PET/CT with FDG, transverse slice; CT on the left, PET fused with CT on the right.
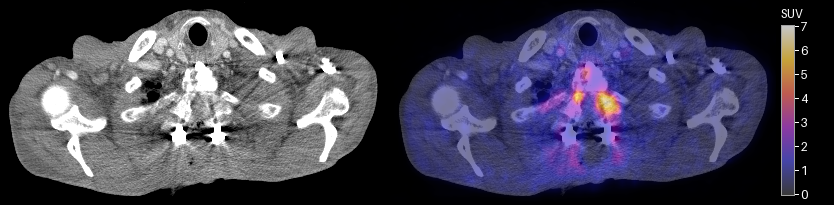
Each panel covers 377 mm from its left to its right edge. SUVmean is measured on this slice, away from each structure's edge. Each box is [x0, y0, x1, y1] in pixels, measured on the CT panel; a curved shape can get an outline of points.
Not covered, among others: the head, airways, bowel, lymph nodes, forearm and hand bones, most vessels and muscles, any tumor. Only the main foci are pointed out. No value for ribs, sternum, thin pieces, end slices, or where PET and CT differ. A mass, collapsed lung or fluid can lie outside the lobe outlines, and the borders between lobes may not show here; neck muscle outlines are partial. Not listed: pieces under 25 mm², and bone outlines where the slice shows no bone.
Level of the thoracic inlet.
Left thyroid lobe: [212, 36, 226, 57]. The right thyroid lobe is at [168, 34, 185, 59]. Left deep back muscles at [206, 147, 231, 157]. Right deep back muscles, [159, 143, 181, 162], SUVmean 1.8. Left clavicle, [236, 29, 265, 57], SUVmean 0.7. Right clavicle [128, 31, 155, 65]: SUVmean 0.6. The right humerus is at [40, 82, 74, 119], SUVmean 0.6. Left scapula, outline 333,88 343,91 348,108 331,119 337,136 326,159 321,161 324,128 318,123 299,127 296,120 314,109 323,94, SUVmean 0.6. The right scapula is at outline 74,105 88,118 103,116 106,119 102,128 83,133 78,140 81,156 91,175 68,151 70,134 56,129 50,121, SUVmean 0.8. Vertebrae (parts of two levels) at [182, 65, 217, 91] and [181, 93, 191, 106] and [219, 104, 231, 112]. Right ribs at [126, 78, 141, 92] and outline 174,91 176,99 169,99 167,101 169,103 165,102 162,105 163,108 156,107 153,113 146,110 143,113 145,116 140,115 134,120 122,118 122,112 139,106 152,106. The left ribs are at [259, 69, 274, 81] and [225, 92, 239, 103] and [253, 102, 281, 118].
A focus of increased uptake lies in the lower neck, near the midline, next to the spine and a left rib, at [203, 87, 230, 129]; peak SUV 6.7 in this picture. Focal uptake at the edge of the spine, at [180, 87, 196, 105]: peak SUV 5.7 in this picture. A focus of increased uptake lies in the lower neck, near the midline, next to the spine, at [189, 65, 201, 72]; peak SUV 3.7 in this picture. There is a focus of increased uptake in the lower neck, right of the midline, next to the spine (peak SUV 3.2 in this picture), at [178, 102, 188, 113]. A focus of increased uptake lies in the lower neck, right of the midline, next to the right deep back muscles, at [179, 150, 187, 165]; peak SUV 2.7 in this picture. At the edge of a vertebra, degenerative change or muscle can take up FDG; infection, inflammation or a tumor can look the same.